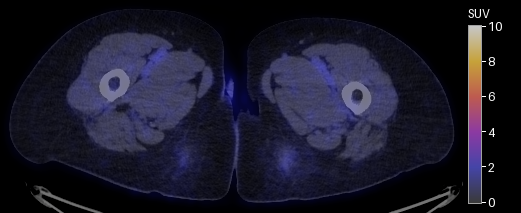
FDG PET/CT, axial slice; fused image.
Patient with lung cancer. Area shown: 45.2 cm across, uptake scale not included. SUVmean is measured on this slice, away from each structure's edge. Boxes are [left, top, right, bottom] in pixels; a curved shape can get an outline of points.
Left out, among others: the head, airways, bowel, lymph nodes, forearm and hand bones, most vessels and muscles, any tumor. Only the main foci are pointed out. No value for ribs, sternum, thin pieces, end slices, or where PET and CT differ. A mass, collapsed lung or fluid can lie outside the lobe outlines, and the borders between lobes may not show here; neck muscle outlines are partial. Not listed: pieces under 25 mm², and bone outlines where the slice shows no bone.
Upper thighs.
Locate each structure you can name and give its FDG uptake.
On this slice:
- Left gluteus maximus: [348, 127, 379, 156]; SUVmean 0.6
- Right gluteus maximus: [92, 115, 137, 149]; SUVmean 0.6
- Left femur: [341, 81, 371, 114]; SUVmean 0.6
- Right femur: [99, 68, 129, 101]; SUVmean 0.7